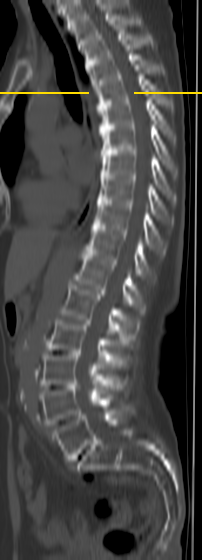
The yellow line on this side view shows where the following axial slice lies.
The slice is at T5.
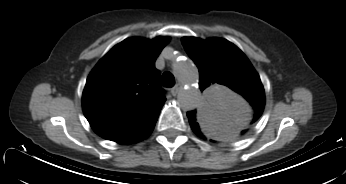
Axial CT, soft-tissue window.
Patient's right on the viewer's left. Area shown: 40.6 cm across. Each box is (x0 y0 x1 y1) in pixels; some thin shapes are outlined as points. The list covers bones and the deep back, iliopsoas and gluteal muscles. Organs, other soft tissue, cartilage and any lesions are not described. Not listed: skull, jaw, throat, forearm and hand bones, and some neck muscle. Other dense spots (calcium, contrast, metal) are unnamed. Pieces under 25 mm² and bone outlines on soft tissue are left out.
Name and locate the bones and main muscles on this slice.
[{"structure": "T5 vertebra", "location": "(157 104 184 130) and outline 159,136 169,143 174,143 185,137 186,141 180,144 170,157 168,150 156,140"}, {"structure": "part of T6", "location": "(176 136 184 140)"}, {"structure": "left 2nd rib", "location": "(227 37 241 48)"}, {"structure": "left 3rd rib", "location": "(260 74 269 91)"}, {"structure": "left 4th rib", "location": "(256 115 267 132)"}, {"structure": "left 5th rib", "location": "(233 139 251 149)"}, {"structure": "right 2nd rib", "location": "(104 35 126 53)"}, {"structure": "right 3rd rib", "location": "(78 79 84 96)"}, {"structure": "right 4th rib", "location": "(80 116 89 131)"}, {"structure": "right 5th rib", "location": "(101 141 116 149)"}, {"structure": "sternum", "location": "(157 25 194 35)"}, {"structure": "left scapula", "location": "outline 284,118 290,118 292,120 292,123 282,128 277,138 273,142 249,155 245,159 242,158 244,155 256,151 265,144 274,140 277,136 280,123"}, {"structure": "right scapula", "location": "outline 57,116 64,119 66,130 71,137 85,146 90,146 101,153 109,155 101,158 93,148 80,145 68,137 61,125 52,123 51,119"}, {"structure": "left deep back muscles", "location": "(175 145 201 162)"}, {"structure": "right deep back muscles", "location": "(143 145 167 161)"}]